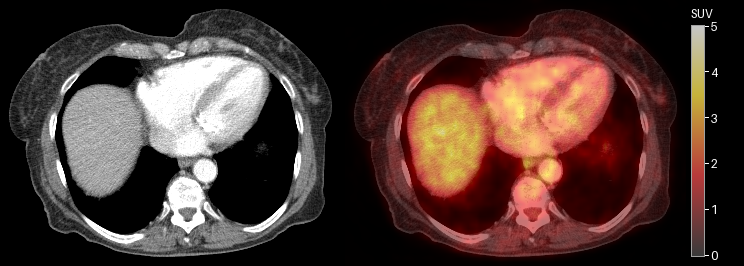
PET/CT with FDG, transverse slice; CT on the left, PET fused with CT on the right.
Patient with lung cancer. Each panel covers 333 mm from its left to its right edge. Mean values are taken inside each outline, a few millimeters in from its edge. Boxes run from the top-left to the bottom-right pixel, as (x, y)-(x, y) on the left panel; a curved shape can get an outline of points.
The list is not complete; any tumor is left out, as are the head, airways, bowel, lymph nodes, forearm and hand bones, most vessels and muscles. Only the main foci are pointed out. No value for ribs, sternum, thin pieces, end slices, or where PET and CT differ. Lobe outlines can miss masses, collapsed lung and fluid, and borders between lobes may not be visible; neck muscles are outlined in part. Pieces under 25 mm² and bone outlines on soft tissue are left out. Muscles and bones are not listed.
Lower chest and upper abdomen.
[{"structure": "liver", "location": "(61, 86)-(140, 192)", "uptake": "mean SUV 3.0"}, {"structure": "lower lobe of the left lung", "location": "(209, 84)-(297, 223)", "uptake": "mean SUV 0.7"}, {"structure": "lower lobe of the right lung", "location": "outline (61, 109) (59, 126) (65, 163) (74, 185) (88, 196) (104, 198) (124, 186) (145, 147) (176, 161) (177, 171) (165, 184) (159, 209) (144, 226) (130, 232) (111, 231) (78, 208) (61, 165) (55, 138) and (63, 93)-(71, 106)", "uptake": "mean SUV 0.8"}, {"structure": "middle lobe of the right lung", "location": "(68, 56)-(136, 94)", "uptake": "mean SUV 0.5"}, {"structure": "upper lobe of the left lung", "location": "(272, 76)-(277, 83)"}, {"structure": "heart muscle", "location": "outline (238, 61) (256, 62) (267, 72) (267, 97) (244, 134) (233, 142) (215, 143) (212, 139) (234, 129) (254, 105) (262, 89) (260, 72) (254, 68) (234, 72) (196, 120) (191, 117) (189, 109) (198, 93) (217, 73)", "uptake": "mean SUV 1.8"}, {"structure": "left atrium", "location": "(174, 126)-(208, 152)"}, {"structure": "right atrium", "location": "(137, 83)-(184, 148)", "uptake": "mean SUV 2.6"}, {"structure": "left ventricle", "location": "(195, 69)-(261, 138)", "uptake": "mean SUV 2.4"}, {"structure": "right ventricle", "location": "(155, 55)-(240, 111)", "uptake": "mean SUV 2.4"}, {"structure": "aorta", "location": "(194, 159)-(216, 182)", "uptake": "mean SUV 2.8"}, {"structure": "IVC", "location": "(157, 135)-(173, 149)"}]